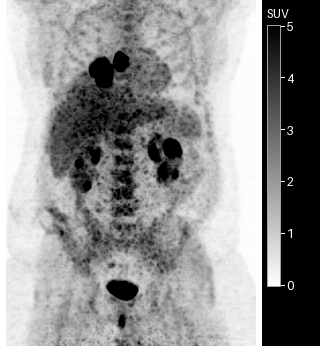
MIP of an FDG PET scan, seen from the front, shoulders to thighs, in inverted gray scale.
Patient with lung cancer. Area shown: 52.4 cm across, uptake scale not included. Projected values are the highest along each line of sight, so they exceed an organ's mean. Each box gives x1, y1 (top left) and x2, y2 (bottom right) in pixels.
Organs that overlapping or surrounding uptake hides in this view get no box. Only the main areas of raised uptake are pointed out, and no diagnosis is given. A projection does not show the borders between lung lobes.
From top to bottom:
Spleen: x1=149 y1=102 x2=204 y2=148; around SUV 2.7 as projected
Left kidney: x1=144 y1=131 x2=186 y2=196; peak above the display maximum of SUV 5
Right kidney: x1=66 y1=140 x2=106 y2=199; peak above the display maximum of SUV 5
Bladder: x1=105 y1=279 x2=139 y2=301; peak above the display maximum of SUV 5
An area of increased uptake lies in the chest, covering x1=88 y1=50 x2=129 y2=90; peak above the display maximum of SUV 5.
Further areas of uptake project over the abdomen or pelvis at x1=117 y1=314 x2=126 y2=328; peak above the display maximum of SUV 5.